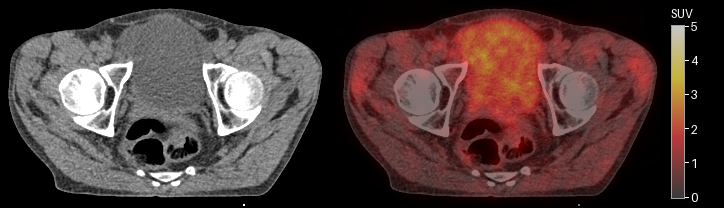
18F-FDG PET/CT, axial slice; left: CT; right: fused PET/CT.
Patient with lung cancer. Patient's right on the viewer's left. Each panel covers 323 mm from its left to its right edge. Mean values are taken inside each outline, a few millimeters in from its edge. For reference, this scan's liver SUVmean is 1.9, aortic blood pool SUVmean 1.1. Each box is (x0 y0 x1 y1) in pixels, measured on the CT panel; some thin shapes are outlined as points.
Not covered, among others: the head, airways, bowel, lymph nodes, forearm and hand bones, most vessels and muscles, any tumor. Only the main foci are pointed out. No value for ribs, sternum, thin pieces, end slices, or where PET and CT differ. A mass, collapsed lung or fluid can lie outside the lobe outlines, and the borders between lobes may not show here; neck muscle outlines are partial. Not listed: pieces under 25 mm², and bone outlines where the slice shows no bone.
Pelvic level.
Bladder (131 55 202 109): SUV up to 3.0 here. Left external iliac or femoral artery: (226 39 234 49). Right femoral artery: (89 42 99 50). The left external iliac or femoral vein is at (212 42 227 58). The right external iliac or femoral vein is at (98 44 113 58). The left gluteus maximus is at outline 291,122 296,122 296,127 287,146 261,180 221,189 191,184 195,176 205,171 241,161 252,148, mean SUV 0.7. Right gluteus maximus, outline 34,125 62,137 89,161 131,174 138,179 139,186 136,189 92,186 74,180 38,143 31,129, mean SUV 0.5. Left gluteus medius (274 70 313 127): mean SUV 0.8. The right gluteus medius is at (15 70 48 126), mean SUV 1.1. Left gluteus minimus outline 283,60 290,65 290,86 275,115 259,124 260,116 276,95 282,78 280,64: mean SUV 0.7. Right gluteus minimus: outline 35,90 39,90 49,104 61,111 67,117 67,121 52,118 38,109 34,103. Left iliopsoas muscle, (228 36 267 66), mean SUV 0.9. The right iliopsoas muscle is at (58 36 91 61), mean SUV 0.9. The left iliac bone and acetabulum are at (203 64 261 135), mean SUV 0.4. Right pelvic bone around the acetabulum (74 62 131 136): mean SUV 0.5. The sacrum is at (151 171 181 184) and (185 167 193 173) and (137 170 144 175). The left femur is at (224 69 264 110), mean SUV 0.3. Right femur, (57 68 105 114), mean SUV 0.3.